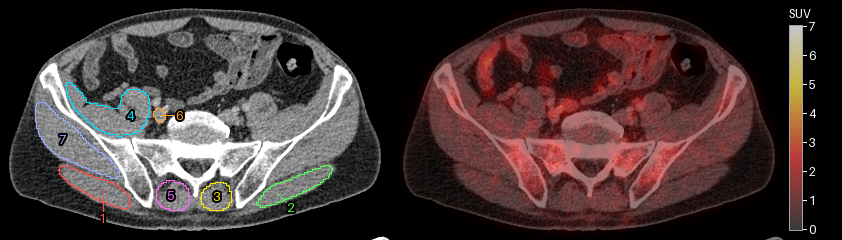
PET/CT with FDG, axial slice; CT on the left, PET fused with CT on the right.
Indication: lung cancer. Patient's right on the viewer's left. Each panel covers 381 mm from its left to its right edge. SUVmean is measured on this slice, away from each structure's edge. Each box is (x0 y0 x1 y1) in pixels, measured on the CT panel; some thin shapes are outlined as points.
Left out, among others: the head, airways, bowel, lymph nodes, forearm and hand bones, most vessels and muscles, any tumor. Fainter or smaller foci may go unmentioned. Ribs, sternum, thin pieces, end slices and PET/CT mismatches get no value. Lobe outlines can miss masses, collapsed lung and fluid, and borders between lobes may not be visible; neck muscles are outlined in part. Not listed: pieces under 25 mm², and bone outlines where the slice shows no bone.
Pelvis.
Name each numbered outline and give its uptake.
1: right gluteus maximus, SUVmean about 0.7
2: left gluteus maximus, SUVmean about 0.7
3: left deep back muscles, SUVmean about 1.0
4: right iliopsoas, SUVmean about 1.1
5: right deep back muscles, SUVmean about 0.8
6: right iliac vein
7: right gluteus medius, SUVmean about 0.9
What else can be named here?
Left iliac artery: (241 102 246 110)
Right iliac artery: (152 98 160 107)
Left iliac vein: (220 109 242 124)
Left gluteus medius: outline 350,95 356,100 357,117 356,127 345,147 331,156 275,178 273,172 293,149 334,120; SUVmean about 1.0
Right gluteus minimus: (47 94 62 114)
Left iliopsoas: (246 75 331 137); SUVmean about 0.9
Left ilium: outline 337,65 351,75 351,84 342,95 337,110 298,139 271,169 263,187 242,207 236,207 236,186 260,153 263,143 288,140 316,122 323,113; SUVmean about 1.7
Right ilium: outline 50,63 55,63 66,99 79,117 107,137 128,138 151,182 149,207 141,204 126,187 123,172 106,149 86,128 59,110 52,92 43,87 39,75; SUVmean about 1.7
Sacrum: (132 135 260 194); SUVmean about 1.9
Vertebra: (170 111 228 134)